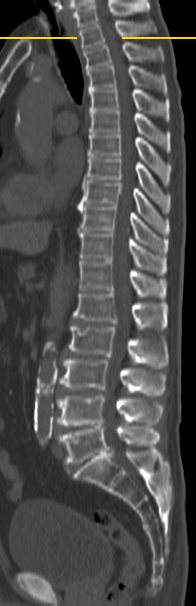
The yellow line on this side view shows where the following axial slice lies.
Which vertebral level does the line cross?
Level: T2.
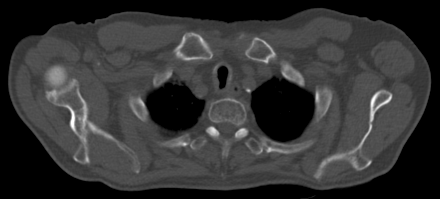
Axial CT, bone window.
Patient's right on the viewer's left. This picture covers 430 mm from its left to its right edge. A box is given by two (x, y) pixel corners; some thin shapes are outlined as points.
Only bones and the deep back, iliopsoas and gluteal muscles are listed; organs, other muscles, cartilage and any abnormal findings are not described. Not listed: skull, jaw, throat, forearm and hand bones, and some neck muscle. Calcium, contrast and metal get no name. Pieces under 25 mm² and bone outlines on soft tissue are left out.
[{"structure": "T2", "location": "(209, 98)-(245, 125) and (206, 129)-(246, 160)"}, {"structure": "part of T3", "location": "(246, 138)-(262, 154) and (190, 137)-(205, 148) and (207, 126)-(219, 134) and (235, 127)-(246, 134)"}, {"structure": "left rib 1", "location": "(281, 64)-(303, 85)"}, {"structure": "left rib 2", "location": "(315, 89)-(331, 120)"}, {"structure": "left rib 3", "location": "(260, 138)-(313, 153)"}, {"structure": "right rib 1", "location": "(154, 72)-(171, 86)"}, {"structure": "right rib 2", "location": "(130, 98)-(148, 120)"}, {"structure": "right rib 3", "location": "(161, 137)-(189, 146)"}, {"structure": "sternum", "location": "(239, 35)-(247, 46)"}, {"structure": "left clavicle", "location": "(244, 37)-(277, 62)"}, {"structure": "right clavicle", "location": "(171, 33)-(212, 60)"}, {"structure": "right humerus", "location": "(44, 64)-(71, 91)"}, {"structure": "left scapula", "location": "outline (379, 89) (389, 91) (392, 97) (376, 111) (363, 144) (363, 154) (370, 163) (355, 169) (345, 161) (334, 161) (317, 176) (323, 160) (337, 152) (351, 150) (364, 135) (368, 128) (369, 102)"}, {"structure": "right scapula", "location": "outline (71, 79) (77, 81) (80, 94) (90, 105) (91, 118) (105, 132) (115, 135) (122, 154) (109, 139) (90, 135) (89, 162) (81, 163) (74, 158) (79, 140) (69, 126) (71, 113) (46, 96) (47, 92) (62, 87)"}, {"structure": "left paraspinal muscles", "location": "(230, 146)-(257, 168)"}, {"structure": "right paraspinal muscles", "location": "(187, 143)-(219, 168)"}]